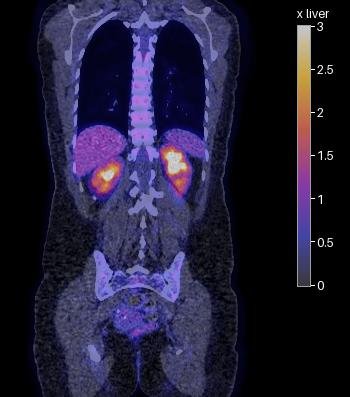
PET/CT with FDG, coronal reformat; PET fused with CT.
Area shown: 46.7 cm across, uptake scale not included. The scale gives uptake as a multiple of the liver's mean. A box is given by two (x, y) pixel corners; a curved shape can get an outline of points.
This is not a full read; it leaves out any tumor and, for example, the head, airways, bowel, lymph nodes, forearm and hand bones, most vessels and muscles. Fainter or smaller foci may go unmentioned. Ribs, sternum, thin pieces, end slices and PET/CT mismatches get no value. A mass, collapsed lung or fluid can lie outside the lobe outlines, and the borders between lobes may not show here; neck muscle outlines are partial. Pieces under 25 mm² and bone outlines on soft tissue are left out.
The plane lies in the back part of the trunk.
Outlined structures:
- Left kidney: (162, 145)-(192, 194); over 3 x liver, where the scale ends
- Right kidney: (91, 158)-(124, 192); mean uptake 2.2 times the liver's
- Liver: (75, 127)-(125, 176); here 1.0 times the whole liver's mean
- Left lower lobe: (153, 45)-(204, 138); mean uptake 0.2 times the liver's
- Right lower lobe: (77, 50)-(131, 138); mean uptake 0.2 times the liver's
- Left upper lobe: (157, 22)-(203, 68); mean uptake 0.2 times the liver's
- Right upper lobe: (80, 21)-(131, 75); mean uptake 0.2 times the liver's
- Spleen: (165, 130)-(203, 159); mean uptake 0.9 times the liver's
- Left deep back muscles: (146, 207)-(179, 261) and (146, 1)-(161, 20); mean uptake 0.2 times the liver's
- Right deep back muscles: (104, 196)-(138, 266) and (125, 3)-(141, 20); mean uptake 0.2 times the liver's
- Left gluteus maximus: (163, 281)-(207, 392); mean uptake 0.2 times the liver's
- Right gluteus maximus: (55, 277)-(109, 396); mean uptake 0.2 times the liver's
- Left gluteus medius: (180, 262)-(192, 291); mean uptake 0.2 times the liver's
- Right gluteus medius: (81, 256)-(95, 292); mean uptake 0.2 times the liver's
- Left ilium: (163, 252)-(183, 301); mean uptake 0.6 times the liver's
- Left ischium: (177, 350)-(181, 354)
- Right ilium: (94, 251)-(112, 299); mean uptake 0.7 times the liver's
- Right ischium: (88, 344)-(99, 359)
- Sacrum: (109, 264)-(165, 296); mean uptake 0.6 times the liver's
- Left scapula: outline (183, 7) (185, 9) (189, 10) (190, 12) (194, 13) (195, 15) (198, 15) (199, 13) (201, 13) (205, 7) (209, 7) (209, 11) (205, 16) (204, 21) (209, 29) (211, 35) (211, 46) (215, 50) (216, 53) (216, 56) (213, 61) (212, 61) (210, 56) (210, 41) (209, 40) (207, 26) (196, 15) (188, 15) (186, 14) (183, 9)
- Right scapula: outline (69, 4) (72, 4) (73, 15) (79, 20) (72, 29) (70, 62) (67, 63) (65, 51) (68, 49) (71, 41) (70, 32) (73, 25) (73, 18) (69, 14) (68, 9) and (91, 12)-(100, 15)
- Vertebrae (parts of 16 levels): (143, 0)-(145, 5) and (141, 12)-(146, 18) and (131, 19)-(143, 27) and (145, 21)-(159, 28) and (135, 35)-(138, 47) and (149, 38)-(151, 49) and (134, 51)-(140, 63) and (144, 51)-(150, 65) and (133, 66)-(150, 80) and (131, 81)-(150, 94) and (131, 95)-(150, 109) and (131, 111)-(150, 126) and (131, 127)-(152, 144) and (147, 148)-(154, 160) and (132, 149)-(136, 160) and (149, 170)-(154, 184) and (128, 171)-(137, 181) and (129, 186)-(136, 195) and outline (149, 188) (152, 188) (155, 192) (162, 192) (164, 195) (162, 197) (160, 195) (159, 197) (152, 196) (150, 199) (150, 213) (144, 206) (135, 211) (135, 204) (142, 200) (141, 196) (143, 193) (147, 196) (146, 200) (149, 200) (149, 196) (151, 195) and (128, 208)-(132, 214) and (152, 208)-(156, 214) and (140, 217)-(145, 229) and (139, 236)-(144, 248) and (138, 251)-(143, 258); mean uptake 0.9 times the liver's
- Right ribs: (88, 12)-(115, 36) and (124, 22)-(129, 27) and (132, 34)-(136, 41) and (79, 48)-(84, 58) and (133, 48)-(134, 55) and (76, 67)-(79, 77) and (76, 82)-(77, 91) and (74, 100)-(76, 110) and (74, 116)-(76, 125) and (73, 135)-(75, 144) and (128, 154)-(131, 160) and (73, 163)-(75, 172) and (80, 182)-(82, 189)
- Left ribs: (159, 21)-(165, 25) and (194, 34)-(201, 46) and (152, 35)-(156, 41) and (151, 48)-(153, 56) and (203, 59)-(206, 69) and (205, 79)-(207, 88) and (205, 97)-(207, 104) and (204, 111)-(206, 121) and (203, 127)-(206, 138) and (154, 130)-(156, 135) and (205, 149)-(207, 160) and (154, 152)-(157, 157) and (201, 170)-(203, 179)
Increased uptake in or close to the left kidney lies at (164, 149)-(186, 173) and (176, 180)-(180, 184); brightest of these: peak over 3 x liver, where the scale ends. On PET there is increased uptake at (98, 164)-(117, 188), in or next to the right kidney (peak over 3 x liver, where the scale ends).